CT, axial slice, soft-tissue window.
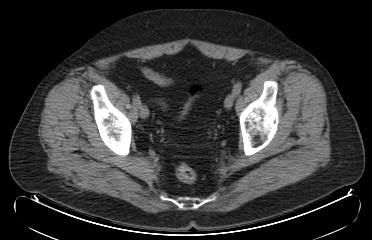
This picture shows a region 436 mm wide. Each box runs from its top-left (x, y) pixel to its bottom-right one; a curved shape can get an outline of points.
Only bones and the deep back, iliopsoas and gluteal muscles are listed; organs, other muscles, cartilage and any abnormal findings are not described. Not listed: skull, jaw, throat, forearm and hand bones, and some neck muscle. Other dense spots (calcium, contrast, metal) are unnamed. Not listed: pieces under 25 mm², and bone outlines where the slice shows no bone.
Pelvis.
Anatomy:
- Left iliac bone and acetabulum: (240, 81) to (278, 154)
- Right iliac bone: (91, 86) to (130, 155)
- Coccyx or lowest sacrum: (161, 196) to (214, 207)
- Left gluteus maximus: outline (321, 139) (328, 146) (328, 157) (318, 168) (268, 190) (236, 208) (220, 209) (216, 206) (218, 199) (236, 182) (263, 165)
- Right gluteus maximus: outline (51, 147) (124, 175) (156, 197) (161, 203) (160, 207) (152, 211) (146, 210) (127, 200) (68, 181) (50, 167) (48, 149)
- Left gluteus medius: (283, 77) to (322, 149)
- Right gluteus medius: (42, 86) to (82, 151)
- Left gluteus minimus: (269, 78) to (297, 148)
- Right gluteus minimus: outline (74, 84) (84, 90) (89, 116) (105, 149) (89, 141) (76, 119)
- Left iliopsoas muscle: outline (270, 66) (278, 74) (266, 80) (258, 96) (238, 110) (236, 101) (239, 96) (258, 73)
- Right iliopsoas muscle: outline (96, 74) (116, 86) (132, 102) (135, 107) (132, 119) (126, 118) (111, 102) (104, 89) (92, 82)